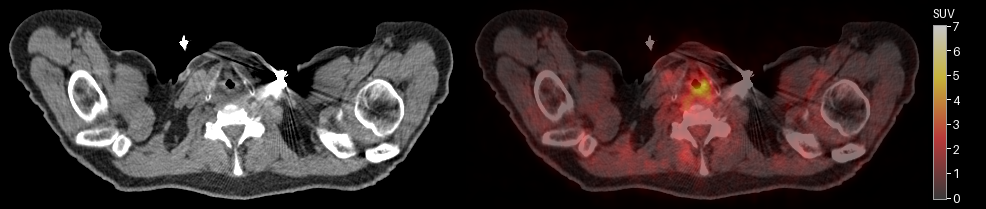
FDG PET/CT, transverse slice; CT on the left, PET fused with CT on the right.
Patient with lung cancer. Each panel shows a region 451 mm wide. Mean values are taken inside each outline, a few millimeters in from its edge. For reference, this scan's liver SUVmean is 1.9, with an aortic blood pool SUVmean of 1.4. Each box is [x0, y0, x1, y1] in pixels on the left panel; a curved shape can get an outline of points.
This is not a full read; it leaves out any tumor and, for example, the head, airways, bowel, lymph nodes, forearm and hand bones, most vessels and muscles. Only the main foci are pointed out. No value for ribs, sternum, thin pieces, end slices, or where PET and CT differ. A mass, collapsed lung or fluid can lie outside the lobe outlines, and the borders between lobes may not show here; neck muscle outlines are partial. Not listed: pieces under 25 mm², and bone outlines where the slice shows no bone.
Level of the lower cervical spine.
Left deep back muscles (part) [244, 140, 270, 169]: SUVmean 1.0. Right deep back muscles (part), [196, 142, 226, 167], SUVmean 1.5. Left clavicle [318, 130, 354, 157]: SUVmean 0.9. The right clavicle is at [112, 134, 131, 155]. The left humerus is at [354, 79, 403, 137], SUVmean 0.5. Right humerus, [68, 70, 108, 123], SUVmean 0.7. The left scapula is at [366, 142, 398, 162] and [337, 109, 341, 119], SUVmean 0.6. Right scapula [76, 123, 117, 147]: SUVmean 0.7. Cervical vertebrae (parts of three levels), [225, 105, 235, 109] and [205, 110, 263, 147] and [235, 160, 241, 173], SUVmean 1.3.
There is a focus of increased uptake at the level of the lower neck, near the midline, in front of the spine (peak SUV 5.0 in this picture), at [216, 76, 246, 111].